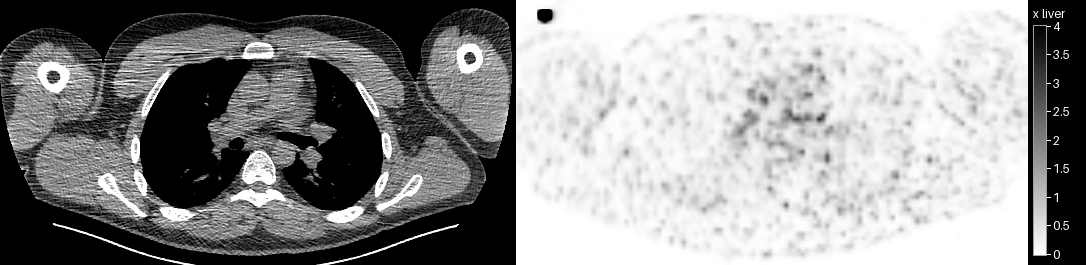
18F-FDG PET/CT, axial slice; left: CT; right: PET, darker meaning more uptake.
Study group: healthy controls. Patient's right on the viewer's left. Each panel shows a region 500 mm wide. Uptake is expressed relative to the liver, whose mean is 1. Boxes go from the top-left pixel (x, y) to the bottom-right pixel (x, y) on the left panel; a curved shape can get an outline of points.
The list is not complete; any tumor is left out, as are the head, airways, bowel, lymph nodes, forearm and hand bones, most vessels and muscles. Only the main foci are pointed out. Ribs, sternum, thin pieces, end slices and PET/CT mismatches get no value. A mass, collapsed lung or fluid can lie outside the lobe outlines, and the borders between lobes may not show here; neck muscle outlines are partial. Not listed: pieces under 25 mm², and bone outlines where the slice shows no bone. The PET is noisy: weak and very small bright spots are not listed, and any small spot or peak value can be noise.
Chest.
On this slice:
Left lower lobe: (284, 155) to (372, 210); mean uptake 0.5 times the liver's
Right lower lobe: (143, 149) to (248, 207); mean uptake 0.4 times the liver's
Left upper lobe: (310, 59) to (381, 183); mean uptake 0.3 times the liver's
Right upper lobe: (140, 59) to (249, 167); mean uptake 0.3 times the liver's
Aorta: (238, 72) to (268, 102) and (272, 141) to (295, 167); mean uptake 1.0 times the liver's
Pulmonary artery: outline (278, 73) (293, 73) (299, 80) (290, 108) (272, 112) (257, 125) (221, 139) (218, 134) (221, 127) (262, 109) (269, 102) (272, 81); mean uptake 0.9 times the liver's
Left deep back muscles: (264, 203) to (303, 228); mean uptake 0.3 times the liver's
Right deep back muscles: (212, 203) to (254, 226); mean uptake 0.2 times the liver's
Left humerus: (456, 43) to (482, 73); mean uptake 0.2 times the liver's
Right humerus: (38, 61) to (69, 92); mean uptake 0.2 times the liver's
Left scapula: outline (414, 175) (419, 175) (422, 180) (415, 192) (383, 209) (377, 208) (379, 204) (396, 196); mean uptake 0.5 times the liver's
Right scapula: outline (105, 173) (112, 175) (119, 191) (144, 214) (143, 216) (100, 186) (98, 180); mean uptake 0.4 times the liver's
Sternum: (243, 42) to (273, 58)
Vertebra: (243, 150) to (274, 183) and (231, 190) to (285, 206); mean uptake 0.7 times the liver's
Right ribs: (141, 73) to (168, 115) and (131, 138) to (139, 162) and (135, 172) to (145, 194) and (161, 207) to (194, 220)
Left ribs: (357, 83) to (377, 115) and (381, 133) to (390, 157) and (375, 173) to (387, 196) and (328, 207) to (362, 222)
A focus of increased uptake lies beside the right arm, where the CT shows air, at (21, 9) to (37, 23); peak above 4 times the liver's mean, the top of the scale. Tracer in an arm vein, in the injection line or on the skin can give uptake in or beside an arm.